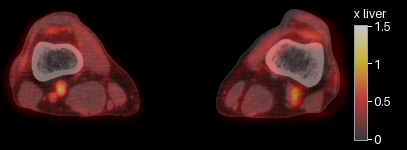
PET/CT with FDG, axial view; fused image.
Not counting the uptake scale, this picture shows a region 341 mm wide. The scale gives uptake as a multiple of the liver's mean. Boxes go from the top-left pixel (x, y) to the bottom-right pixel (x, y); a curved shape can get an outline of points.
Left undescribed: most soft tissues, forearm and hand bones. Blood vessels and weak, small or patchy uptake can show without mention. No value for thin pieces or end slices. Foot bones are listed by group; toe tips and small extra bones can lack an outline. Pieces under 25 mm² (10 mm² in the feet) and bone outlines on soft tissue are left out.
The slice passes through the thighs.
On this slice:
Left femur: (265, 39) to (323, 86); mean uptake 0.1 times the liver's
Right femur: (32, 42) to (82, 80); mean uptake 0.1 times the liver's